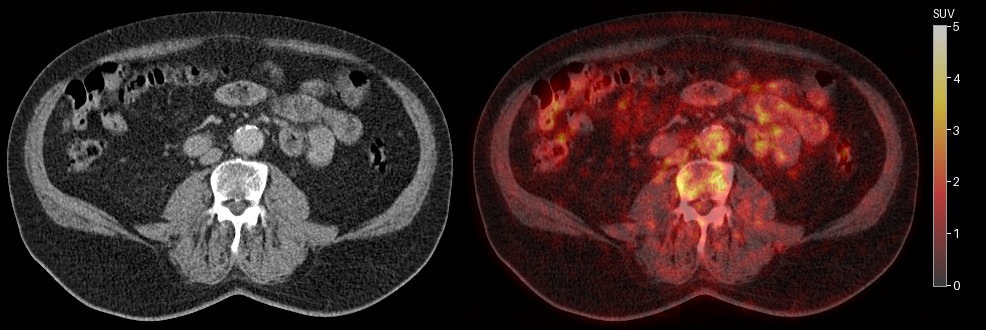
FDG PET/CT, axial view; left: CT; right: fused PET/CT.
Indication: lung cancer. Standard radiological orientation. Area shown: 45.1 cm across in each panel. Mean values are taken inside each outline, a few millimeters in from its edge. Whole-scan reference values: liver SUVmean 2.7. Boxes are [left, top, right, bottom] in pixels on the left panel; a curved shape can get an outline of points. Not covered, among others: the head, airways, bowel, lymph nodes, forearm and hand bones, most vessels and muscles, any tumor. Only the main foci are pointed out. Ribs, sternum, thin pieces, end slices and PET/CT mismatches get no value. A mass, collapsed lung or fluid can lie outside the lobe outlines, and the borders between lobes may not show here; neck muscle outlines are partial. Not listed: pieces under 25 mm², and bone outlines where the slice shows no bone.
The slice passes through the abdomen.
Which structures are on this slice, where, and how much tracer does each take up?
Aorta [233, 126, 262, 153]: SUVmean 2.5, similar to the liver. The inferior vena cava is at [200, 148, 221, 164], SUVmean 2.0, below the liver. Left deep back muscles, [243, 226, 304, 281], SUVmean 0.9. The right deep back muscles are at [173, 226, 230, 282], SUVmean 1.0. The left psoas is at [269, 171, 307, 219], SUVmean 1.1. The right psoas is at [166, 172, 205, 219], SUVmean 1.0. The vertebra is at [209, 158, 267, 251], SUVmean 2.5.